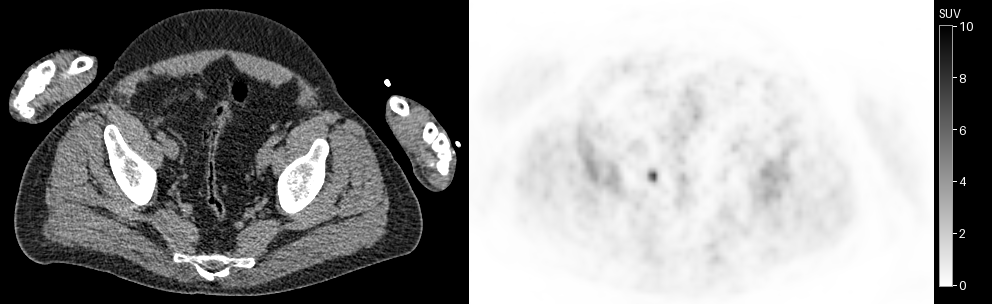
PET/CT with FDG, axial view; left: CT; right: PET, darker meaning more uptake.
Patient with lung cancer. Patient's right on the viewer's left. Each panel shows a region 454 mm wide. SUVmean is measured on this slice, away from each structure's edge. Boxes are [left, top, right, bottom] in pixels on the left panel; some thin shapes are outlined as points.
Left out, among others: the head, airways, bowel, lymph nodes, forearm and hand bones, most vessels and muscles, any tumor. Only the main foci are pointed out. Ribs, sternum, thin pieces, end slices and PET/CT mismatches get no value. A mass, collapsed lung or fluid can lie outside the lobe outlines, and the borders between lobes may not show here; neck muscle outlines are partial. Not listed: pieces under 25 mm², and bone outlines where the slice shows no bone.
Pelvis.
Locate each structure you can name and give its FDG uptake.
Structures:
- Left external iliac artery: [266, 133, 282, 145]
- Right external iliac artery: [155, 130, 165, 141]
- Left external iliac vein: [257, 144, 271, 166]
- Right external iliac vein: [163, 139, 178, 158]; SUVmean 1.3
- Left gluteus maximus: outline 379,210 384,212 384,229 368,245 306,263 268,280 254,277 255,267 295,239; SUVmean 0.7
- Right gluteus maximus: outline 52,193 159,244 170,255 173,263 170,271 162,274 131,258 54,237 46,228; SUVmean 0.6
- Left gluteus medius: outline 349,136 361,138 370,152 381,184 382,208 335,222 305,226 309,219 338,206 351,188 351,167 343,154 343,141; SUVmean 0.9
- Right gluteus medius: [51, 130, 97, 203]; SUVmean 1.3
- Left gluteus minimus: [316, 135, 345, 209]; SUVmean 0.9
- Right gluteus minimus: outline 92,122 96,122 101,130 105,169 124,193 125,200 108,194 89,169 86,133; SUVmean 1.2
- Left iliopsoas: [271, 115, 327, 169]; SUVmean 0.9
- Right iliopsoas: [106, 109, 161, 165]; SUVmean 1.0
- Left ilium: [277, 139, 328, 212]; SUVmean 2.3
- Right ilium: [105, 126, 156, 205]; SUVmean 2.5
- Sacrum: [174, 253, 254, 278]; SUVmean 0.6
There is also increased uptake at [180, 172, 187, 181] (peak SUV 7.6 in this picture), outside the named organs.